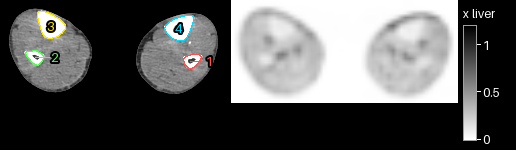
FDG PET/CT, axial view; CT on the left, PET in inverted gray scale on the right.
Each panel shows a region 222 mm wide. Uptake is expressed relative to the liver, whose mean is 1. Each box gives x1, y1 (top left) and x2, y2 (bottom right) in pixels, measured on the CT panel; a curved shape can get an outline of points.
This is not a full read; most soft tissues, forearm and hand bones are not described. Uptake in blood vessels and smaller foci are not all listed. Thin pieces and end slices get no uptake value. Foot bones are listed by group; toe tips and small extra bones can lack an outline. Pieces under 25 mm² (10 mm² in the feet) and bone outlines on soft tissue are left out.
Lower legs.
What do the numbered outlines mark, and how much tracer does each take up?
1: left fibula
2: right fibula
3: right tibia, mean uptake 0.1 times the liver's
4: left tibia, mean uptake 0.1 times the liver's